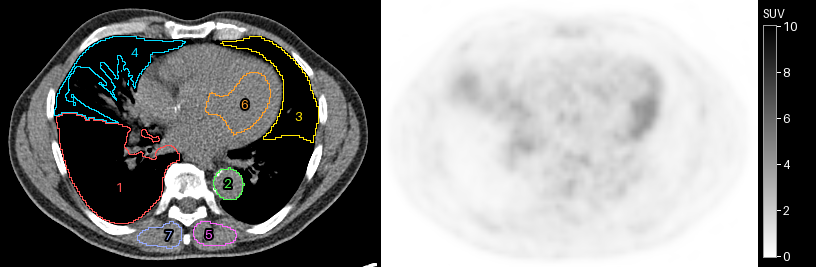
18F-FDG PET/CT, axial slice; left: CT; right: PET, darker meaning more uptake.
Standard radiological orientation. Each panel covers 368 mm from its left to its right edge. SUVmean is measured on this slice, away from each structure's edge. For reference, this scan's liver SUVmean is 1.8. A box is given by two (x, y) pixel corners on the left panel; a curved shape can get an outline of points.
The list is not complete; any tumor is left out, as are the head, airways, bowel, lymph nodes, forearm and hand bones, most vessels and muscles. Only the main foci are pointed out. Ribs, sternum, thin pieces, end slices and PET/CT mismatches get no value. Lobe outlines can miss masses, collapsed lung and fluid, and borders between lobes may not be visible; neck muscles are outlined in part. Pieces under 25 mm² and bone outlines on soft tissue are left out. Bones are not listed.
The slice passes through the chest.
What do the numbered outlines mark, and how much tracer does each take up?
1: right lower lobe, SUVmean 0.6, well below the liver
2: aorta, SUVmean 1.5, below the liver
3: left upper lobe, SUVmean 0.6, well below the liver
4: right middle lobe, SUVmean 0.7, well below the liver
5: left deep back muscles, SUVmean 0.7
6: left ventricle, SUVmean 1.9, similar to the liver
7: right deep back muscles, SUVmean 0.8
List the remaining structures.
Left lower lobe: (222, 136)-(313, 223); SUVmean 0.8, below the liver
Myocardium: outline (248, 61) (269, 66) (278, 76) (281, 91) (278, 108) (269, 126) (255, 139) (236, 142) (233, 136) (250, 129) (268, 108) (270, 83) (261, 72) (249, 71) (227, 94) (216, 94) (211, 89) (231, 70); SUVmean 2.6, above the liver
Left atrium: (166, 115)-(232, 155); SUVmean 1.4, below the liver
Right atrium: (136, 66)-(176, 122); SUVmean 1.5, below the liver
Right ventricle: (168, 46)-(248, 88); SUVmean 1.3, below the liver
A focus of increased uptake lies in the chest, right of the midline, next to the right lower lobe, at (130, 137)-(153, 152); peak SUV 3.5 in this picture. A focus of increased uptake lies in the chest, right of the midline, next to the right middle lobe, at (78, 76)-(95, 99); peak SUV 3.1 in this picture. Focal uptake in the chest, right of the midline, next to the right atrium, at (128, 101)-(137, 112): peak SUV 3.0 in this picture.